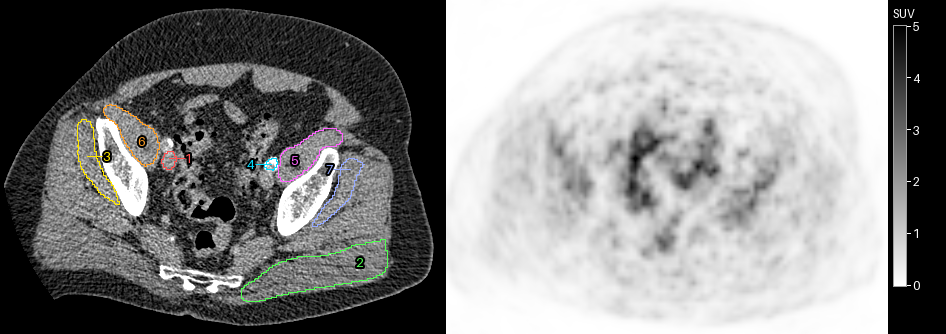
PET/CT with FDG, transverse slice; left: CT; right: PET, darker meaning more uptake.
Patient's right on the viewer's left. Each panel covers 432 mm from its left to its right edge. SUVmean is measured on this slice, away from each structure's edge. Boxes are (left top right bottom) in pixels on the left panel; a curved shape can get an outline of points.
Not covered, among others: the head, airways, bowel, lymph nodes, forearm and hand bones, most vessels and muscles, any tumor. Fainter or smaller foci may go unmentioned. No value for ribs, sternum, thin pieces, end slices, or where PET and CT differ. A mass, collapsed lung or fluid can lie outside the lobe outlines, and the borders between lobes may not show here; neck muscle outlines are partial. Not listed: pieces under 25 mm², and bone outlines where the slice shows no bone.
Pelvis.
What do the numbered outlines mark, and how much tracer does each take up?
1: right iliac vein
2: left gluteus maximus, SUVmean 0.6
3: right gluteus minimus, SUVmean 0.9
4: left external iliac artery
5: left iliopsoas, SUVmean 1.0
6: right iliopsoas, SUVmean 0.8
7: left gluteus minimus, SUVmean 0.8
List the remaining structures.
Right external iliac artery: (161 138 173 152)
Left external iliac vein: (260 168 273 187)
Right gluteus maximus: (40 202 159 289); SUVmean 0.5
Left gluteus medius: (295 161 388 249); SUVmean 0.9
Right gluteus medius: (47 125 97 218); SUVmean 0.8
Left ilium: (277 148 337 235); SUVmean 2.0
Right ilium: (97 118 146 215); SUVmean 1.9
Sacrum: (160 265 242 292); SUVmean 0.7
Further areas of uptake in the abdomen or pelvis: (185 154 193 169) and (193 144 206 153); highest among them: peak above SUV 5, the top of the scale.